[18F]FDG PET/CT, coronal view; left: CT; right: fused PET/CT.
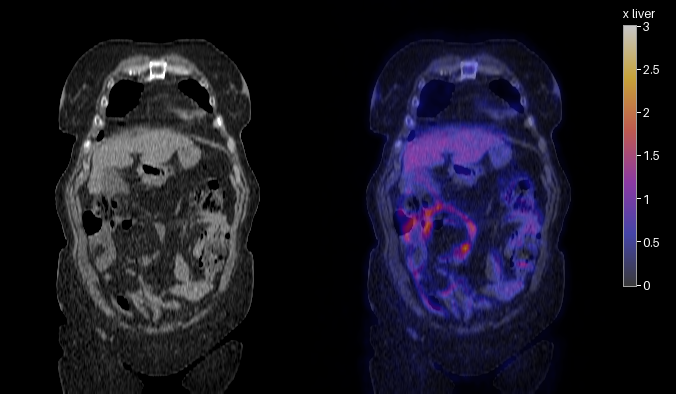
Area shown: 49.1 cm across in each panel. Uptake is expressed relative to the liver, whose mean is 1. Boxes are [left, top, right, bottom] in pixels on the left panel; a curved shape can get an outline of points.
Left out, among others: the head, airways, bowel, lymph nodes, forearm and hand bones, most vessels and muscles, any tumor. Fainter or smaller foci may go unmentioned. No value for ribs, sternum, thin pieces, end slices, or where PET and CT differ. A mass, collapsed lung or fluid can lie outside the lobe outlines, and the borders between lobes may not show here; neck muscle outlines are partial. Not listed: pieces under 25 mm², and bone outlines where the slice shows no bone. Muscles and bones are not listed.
The plane lies in the front part of the trunk.
Gallbladder, [103, 166, 126, 193], about 0.7 x liver. Liver [87, 128, 192, 193]: here 0.9 times the whole liver's mean. The middle lobe of the right lung is at [107, 91, 139, 115] and [98, 131, 102, 140], about 0.2 x liver. Upper lobe of the left lung: [180, 81, 210, 108]. Upper lobe of the right lung: [111, 81, 141, 93]. The stomach with its contents is at [141, 163, 173, 183] and [177, 144, 200, 168], about 0.6 x liver. The right ventricle is at [171, 106, 190, 118].